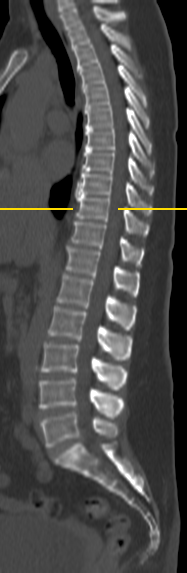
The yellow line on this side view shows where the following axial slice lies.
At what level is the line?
The slice is at T10.
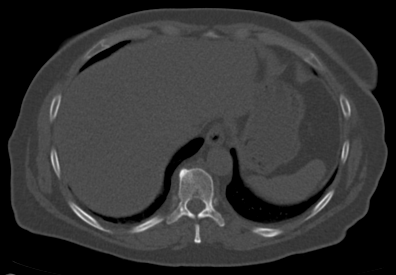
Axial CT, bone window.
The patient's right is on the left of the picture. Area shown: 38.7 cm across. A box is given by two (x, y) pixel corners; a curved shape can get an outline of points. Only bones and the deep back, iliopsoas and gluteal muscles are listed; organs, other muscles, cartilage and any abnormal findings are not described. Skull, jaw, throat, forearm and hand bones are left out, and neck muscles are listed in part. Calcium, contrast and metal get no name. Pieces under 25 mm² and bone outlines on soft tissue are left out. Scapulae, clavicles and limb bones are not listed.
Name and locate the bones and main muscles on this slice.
Part of T9 at (194, 225)-(200, 241). The T10 vertebra is at (167, 168)-(223, 226). The left 6th rib is at (305, 53)-(320, 67). Left 7th rib at (339, 95)-(349, 117). The left 8th rib is at (342, 139)-(349, 161). The left 9th rib is at (307, 190)-(333, 218). Left 10th rib: (253, 228)-(281, 237). The right 6th rib is at (85, 39)-(109, 57). Right 7th rib at (50, 93)-(61, 120). Right 8th rib at (51, 147)-(58, 177). Right 9th rib at (68, 201)-(109, 231). The right 10th rib is at (130, 213)-(168, 232) and (170, 197)-(176, 208). Left deep back muscles: (202, 221)-(252, 247). Right deep back muscles at (141, 221)-(192, 246).